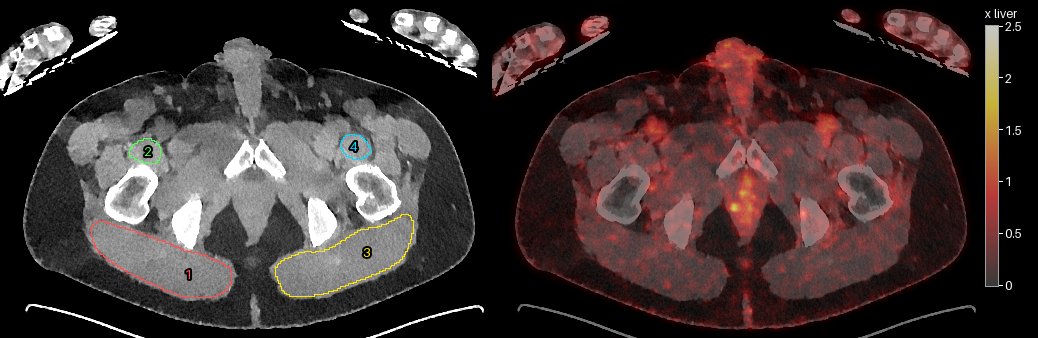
PET/CT with FDG, transverse slice; CT on the left, PET fused with CT on the right.
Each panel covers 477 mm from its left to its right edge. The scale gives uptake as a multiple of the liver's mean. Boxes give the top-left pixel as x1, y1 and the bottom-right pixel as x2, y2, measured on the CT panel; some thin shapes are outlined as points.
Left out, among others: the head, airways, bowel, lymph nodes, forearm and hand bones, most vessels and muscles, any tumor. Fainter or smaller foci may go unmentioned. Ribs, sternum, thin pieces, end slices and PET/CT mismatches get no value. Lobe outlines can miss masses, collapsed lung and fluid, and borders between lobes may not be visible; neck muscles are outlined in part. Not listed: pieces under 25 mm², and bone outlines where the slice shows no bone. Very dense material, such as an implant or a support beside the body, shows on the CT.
Pelvic level.
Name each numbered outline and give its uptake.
1: right gluteus maximus, mean uptake 0.2 times the liver's
2: right iliopsoas, mean uptake 0.3 times the liver's
3: left gluteus maximus, mean uptake 0.2 times the liver's
4: left iliopsoas, mean uptake 0.3 times the liver's
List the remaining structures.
Left ischium: x1=307 y1=200 x2=337 y2=247; mean uptake 0.3 times the liver's
Left pubic bone: x1=255 y1=140 x2=284 y2=179; mean uptake 0.4 times the liver's
Right ischium: x1=172 y1=200 x2=201 y2=250; mean uptake 0.3 times the liver's
Right pubic bone: x1=224 y1=140 x2=252 y2=179; mean uptake 0.5 times the liver's
Left femur: x1=345 y1=163 x2=400 y2=219; mean uptake 0.1 times the liver's
Right femur: x1=104 y1=165 x2=157 y2=224; mean uptake 0.1 times the liver's